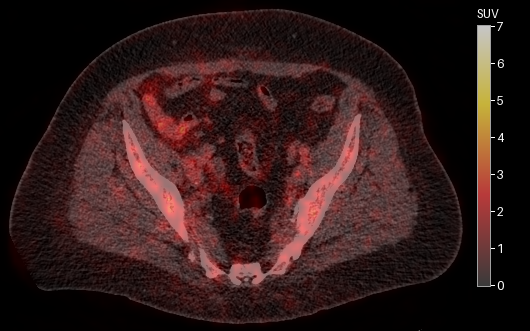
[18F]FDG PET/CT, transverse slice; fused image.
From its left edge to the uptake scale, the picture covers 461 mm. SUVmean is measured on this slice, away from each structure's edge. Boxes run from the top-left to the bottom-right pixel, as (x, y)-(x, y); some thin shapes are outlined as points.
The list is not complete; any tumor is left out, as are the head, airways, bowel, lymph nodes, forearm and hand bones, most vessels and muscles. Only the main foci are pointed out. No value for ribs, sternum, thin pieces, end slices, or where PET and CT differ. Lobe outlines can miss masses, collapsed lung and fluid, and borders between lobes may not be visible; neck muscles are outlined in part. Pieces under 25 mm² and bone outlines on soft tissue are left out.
Pelvis.
Structures:
- Left iliac artery: (300, 145)-(310, 156)
- Right iliac artery: (184, 154)-(192, 169)
- Left iliac vein: (292, 166)-(305, 184)
- Right iliac vein: (188, 167)-(202, 183)
- Left gluteus maximus: outline (403, 209) (411, 210) (412, 222) (399, 239) (330, 263) (308, 276) (299, 279) (292, 276) (293, 269) (304, 258) (327, 244) (380, 223); mean SUV 0.6
- Right gluteus maximus: outline (75, 197) (130, 231) (179, 252) (199, 269) (200, 279) (187, 282) (162, 266) (107, 250) (84, 239) (75, 230) (70, 214) (70, 203); mean SUV 0.7
- Left gluteus medius: (333, 121)-(406, 230); mean SUV 0.7
- Right gluteus medius: outline (96, 129) (105, 134) (112, 173) (147, 214) (162, 221) (162, 230) (104, 213) (76, 193) (79, 155) (86, 138); mean SUV 0.8
- Left gluteus minimus: outline (366, 120) (377, 123) (371, 153) (362, 176) (351, 188) (343, 191) (341, 187) (357, 160) (360, 124); mean SUV 0.6
- Right gluteus minimus: outline (109, 124) (117, 126) (126, 160) (151, 197) (151, 206) (141, 202) (119, 174) (107, 136); mean SUV 0.9
- Left iliopsoas muscle: (298, 104)-(356, 179); mean SUV 0.8
- Right iliopsoas muscle: (127, 114)-(180, 180); mean SUV 0.9
- Left iliac bone: outline (357, 115) (360, 115) (359, 142) (354, 165) (337, 187) (319, 225) (300, 251) (293, 242) (298, 233) (296, 218) (300, 201) (310, 186) (337, 162); mean SUV 1.9
- Right iliac bone: outline (123, 121) (131, 127) (146, 160) (179, 192) (188, 240) (173, 228) (149, 190) (136, 177) (127, 156); mean SUV 1.9
- Sacrum: outline (290, 243) (294, 243) (294, 245) (297, 247) (297, 250) (299, 251) (299, 256) (296, 257) (295, 259) (293, 259) (291, 256) (289, 257) (288, 260) (289, 262) (288, 265) (285, 267) (285, 271) (280, 274) (279, 273) (266, 274) (265, 277) (257, 283) (253, 283) (252, 282) (253, 278) (250, 277) (249, 275) (242, 276) (240, 278) (241, 280) (250, 279) (250, 285) (248, 286) (238, 283) (236, 285) (235, 283) (232, 282) (232, 280) (229, 277) (229, 275) (225, 273) (216, 274) (215, 276) (209, 277) (206, 274) (206, 269) (201, 265) (201, 252) (200, 249) (202, 249) (205, 252) (205, 256) (208, 258) (209, 262) (213, 266) (217, 267) (221, 271) (225, 272) (226, 274) (230, 273) (230, 267) (233, 264) (251, 264) (252, 263) (259, 264) (260, 271) (263, 274) (265, 274) (266, 272) (268, 272) (275, 265) (276, 261) (280, 257) (281, 252) (283, 251) (284, 247) (287, 244); mean SUV 1.3